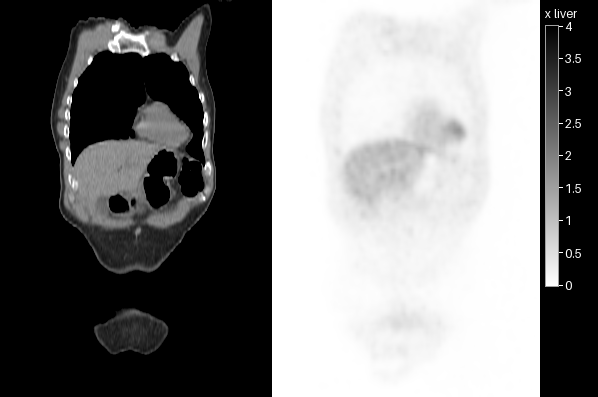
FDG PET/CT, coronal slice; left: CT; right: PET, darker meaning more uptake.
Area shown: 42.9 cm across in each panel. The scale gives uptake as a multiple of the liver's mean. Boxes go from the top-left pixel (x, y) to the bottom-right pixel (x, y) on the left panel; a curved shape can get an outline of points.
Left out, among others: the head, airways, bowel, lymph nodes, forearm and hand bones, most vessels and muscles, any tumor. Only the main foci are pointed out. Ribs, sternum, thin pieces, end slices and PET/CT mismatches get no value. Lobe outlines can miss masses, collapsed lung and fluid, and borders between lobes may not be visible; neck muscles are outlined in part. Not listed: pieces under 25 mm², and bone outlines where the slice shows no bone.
The plane lies in the front part of the trunk.
Gallbladder at (96, 194) to (108, 215). Liver, (74, 141) to (160, 212), here 0.9 times the whole liver's mean. The right lower lobe is at (71, 153) to (76, 162). Right middle lobe (70, 106) to (134, 152): mean uptake 0.1 times the liver's. Left upper lobe (144, 53) to (204, 162): mean uptake 0.2 times the liver's. Right upper lobe, (70, 53) to (143, 112), mean uptake 0.1 times the liver's. Stomach (130, 150) to (181, 212): mean uptake 0.3 times the liver's. Myocardium: (178, 125) to (189, 140). Right ventricle (137, 103) to (180, 146): mean uptake 0.8 times the liver's. The right clavicle is at (112, 25) to (118, 33). Sternum: (116, 31) to (148, 55). Right ribs at (89, 56) to (91, 65) and (74, 81) to (77, 87) and (67, 97) to (71, 105) and (65, 113) to (69, 118) and (64, 128) to (68, 137) and (66, 147) to (70, 158) and (69, 175) to (72, 183). The left ribs are at (190, 75) to (194, 83) and (199, 94) to (203, 102) and (204, 113) to (206, 124) and (202, 134) to (206, 146).